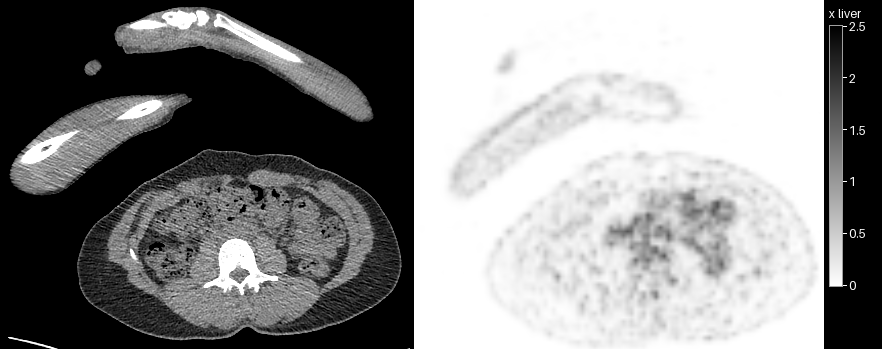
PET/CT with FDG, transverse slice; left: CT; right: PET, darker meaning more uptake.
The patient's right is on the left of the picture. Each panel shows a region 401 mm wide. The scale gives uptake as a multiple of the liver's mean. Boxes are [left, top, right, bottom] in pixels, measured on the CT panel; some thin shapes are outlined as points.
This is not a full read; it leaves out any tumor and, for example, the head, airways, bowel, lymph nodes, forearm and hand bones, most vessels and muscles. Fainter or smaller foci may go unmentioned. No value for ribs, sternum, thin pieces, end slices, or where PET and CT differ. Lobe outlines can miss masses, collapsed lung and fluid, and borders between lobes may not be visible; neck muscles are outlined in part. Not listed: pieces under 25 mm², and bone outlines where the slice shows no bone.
Abdomen.
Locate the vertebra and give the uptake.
Outline 234,238 246,241 256,268 276,279 260,280 256,290 253,281 248,280 241,288 243,293 235,284 228,284 226,290 216,284 204,287 219,276 220,248 225,241; mean uptake 0.9 times the liver's.
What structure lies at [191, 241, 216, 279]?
Right psoas, mean uptake 0.2 times the liver's.
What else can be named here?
Right rib: [131, 249, 135, 259]
Right deep back muscles: [168, 289, 241, 327]; mean uptake 0.3 times the liver's
Left deep back muscles: [250, 281, 313, 322]; mean uptake 0.2 times the liver's
Left psoas: [254, 238, 284, 271]; mean uptake 0.2 times the liver's